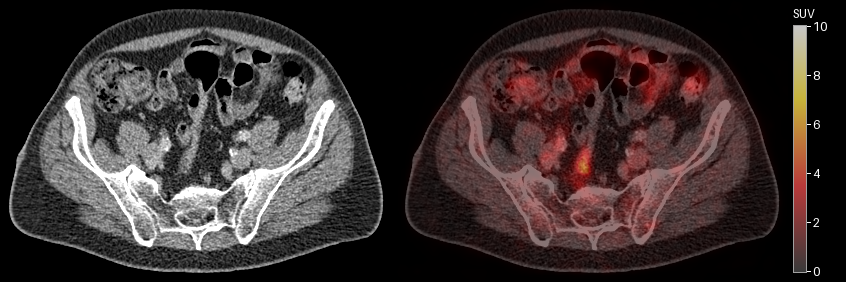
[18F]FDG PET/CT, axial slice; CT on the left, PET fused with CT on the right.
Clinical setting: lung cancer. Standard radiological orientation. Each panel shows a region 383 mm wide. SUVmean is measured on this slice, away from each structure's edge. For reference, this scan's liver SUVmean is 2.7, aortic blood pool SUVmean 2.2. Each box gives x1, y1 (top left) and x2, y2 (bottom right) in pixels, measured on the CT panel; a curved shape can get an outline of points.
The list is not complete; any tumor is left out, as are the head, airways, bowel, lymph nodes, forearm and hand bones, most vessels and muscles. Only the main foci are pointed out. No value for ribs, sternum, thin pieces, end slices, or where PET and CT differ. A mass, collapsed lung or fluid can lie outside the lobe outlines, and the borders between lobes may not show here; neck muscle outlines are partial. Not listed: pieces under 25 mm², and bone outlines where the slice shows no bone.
Pelvis.
The left iliac artery is at x1=238 y1=130 x2=250 y2=140. Right iliac artery: x1=160 y1=136 x2=170 y2=149. The left iliac vein is at x1=232 y1=147 x2=251 y2=168, SUVmean 1.7, below the liver. The right iliac vein is at x1=144 y1=144 x2=160 y2=161, SUVmean 2.3, similar to the liver. The left deep back muscles are at x1=204 y1=232 x2=233 y2=249, SUVmean 1.0. Right deep back muscles x1=160 y1=232 x2=191 y2=249: SUVmean 0.6. The left gluteus maximus is at x1=263 y1=199 x2=330 y2=235, SUVmean 0.6. Right gluteus maximus, x1=75 y1=209 x2=128 y2=238, SUVmean 0.7. Left gluteus medius outline 343,126 350,130 351,136 350,165 344,178 330,188 268,214 269,204 286,184 316,167 328,155: SUVmean 0.8. Right gluteus medius, outline 47,132 56,133 57,145 66,160 113,198 120,217 98,211 64,194 44,177 40,146, SUVmean 0.7. The left gluteus minimus is at outline 332,112 339,116 339,125 330,145 313,165 304,171 295,172 317,152 326,121, SUVmean 0.8. The right gluteus minimus is at outline 63,116 70,121 74,154 88,172 78,168 66,157 61,141 60,122, SUVmean 0.8. Left iliopsoas, x1=246 y1=101 x2=320 y2=166, SUVmean 0.7. Right iliopsoas x1=86 y1=116 x2=148 y2=171: SUVmean 0.7. Left ilium outline 329,99 333,102 333,111 325,121 316,152 282,179 260,215 253,237 247,243 241,243 235,227 251,191 252,173 258,169 276,169 288,161 305,143 321,106: SUVmean 1.2. Right ilium outline 72,96 79,99 85,121 86,145 94,160 103,169 114,173 134,166 125,180 131,195 150,213 156,232 150,246 137,242 131,221 111,190 75,154 72,146 74,119 66,108 66,102: SUVmean 1.1. Sacrum, x1=128 y1=167 x2=251 y2=248, SUVmean 1.2.
Further areas of uptake in the abdomen or pelvis: x1=182 y1=157 x2=192 y2=173; peak SUV 5.5 in this picture.